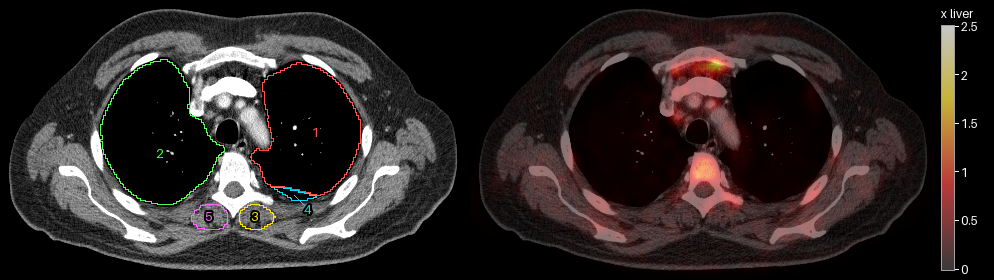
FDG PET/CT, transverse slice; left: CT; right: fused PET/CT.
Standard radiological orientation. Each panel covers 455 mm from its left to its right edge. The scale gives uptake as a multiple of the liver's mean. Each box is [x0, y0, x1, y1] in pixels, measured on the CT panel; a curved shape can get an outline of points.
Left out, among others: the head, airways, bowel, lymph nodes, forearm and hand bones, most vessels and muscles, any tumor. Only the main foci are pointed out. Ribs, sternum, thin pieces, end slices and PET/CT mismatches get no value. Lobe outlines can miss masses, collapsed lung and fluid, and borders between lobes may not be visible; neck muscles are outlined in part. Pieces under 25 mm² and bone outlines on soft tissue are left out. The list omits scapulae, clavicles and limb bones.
The slice passes through the chest.
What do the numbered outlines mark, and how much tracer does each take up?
1: left upper lobe, mean uptake 0.1 times the liver's
2: right upper lobe, mean uptake 0.1 times the liver's
3: left deep back muscles, mean uptake 0.2 times the liver's
4: left lower lobe
5: right deep back muscles, mean uptake 0.1 times the liver's
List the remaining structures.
Aorta: [253, 125, 259, 134]
Sternum: [197, 46, 262, 70]
Vertebra: outline 233,155 246,161 249,186 254,192 269,196 272,199 270,204 250,200 233,215 224,204 211,198 219,191 220,167 225,156; mean uptake 1.0 times the liver's
Right ribs: [131, 55, 156, 71] and [91, 135, 102, 171] and [114, 192, 147, 214]
Left ribs: [305, 56, 335, 75] and [362, 128, 370, 155] and [251, 174, 257, 185] and [330, 176, 355, 204]
A focus of increased uptake lies in the chest, near the midline, next to the sternum, at [238, 62, 251, 69]; peak uptake 2.0 times the liver's mean.